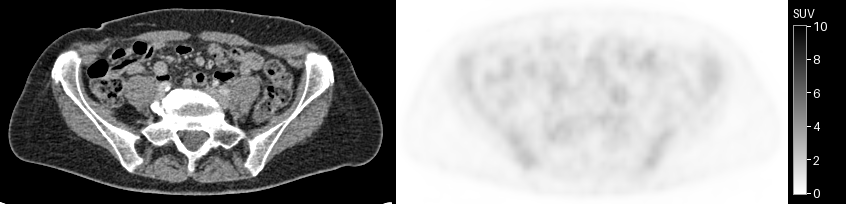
[18F]FDG PET/CT, axial slice; left: CT; right: PET, darker meaning more uptake.
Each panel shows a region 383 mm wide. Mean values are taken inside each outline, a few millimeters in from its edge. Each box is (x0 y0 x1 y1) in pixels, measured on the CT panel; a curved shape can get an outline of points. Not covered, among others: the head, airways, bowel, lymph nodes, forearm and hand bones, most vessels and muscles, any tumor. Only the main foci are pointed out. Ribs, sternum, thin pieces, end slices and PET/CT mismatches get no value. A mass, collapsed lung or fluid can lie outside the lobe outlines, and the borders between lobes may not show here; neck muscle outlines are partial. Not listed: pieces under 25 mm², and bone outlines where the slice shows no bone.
The slice passes through the pelvis.
Anatomy and uptake:
- Left iliac artery: (219 86 230 96)
- Right iliac artery: (157 81 170 91)
- Left iliac vein: (205 87 230 108)
- Right iliac vein: (154 92 164 100)
- Left deep back muscles: (197 155 242 182); SUVmean 0.9
- Right deep back muscles: (143 150 186 180); SUVmean 0.8
- Left gluteus medius: outline 325,92 329,93 329,108 318,128 301,142 271,156 271,150 290,124; SUVmean 0.7
- Right gluteus medius: outline 57,93 69,98 95,126 112,147 110,153 68,125 57,106; SUVmean 0.7
- Left psoas: (230 77 258 111); SUVmean 0.9
- Left iliacus: outline 304,75 303,91 289,114 269,128 260,129 263,124 293,102 297,87
- Right psoas: (123 75 156 108); SUVmean 1.0
- Right iliacus: (86 97 122 125)
- Left ilium: outline 308,52 321,53 329,60 333,80 284,127 270,147 262,168 253,176 245,166 250,156 250,141 286,120 296,108 307,83 305,60; SUVmean 1.8
- Right ilium: outline 66,50 76,50 81,58 78,85 85,102 106,123 132,133 133,148 141,158 141,163 132,171 122,165 113,144 66,94 62,83 54,79 54,63; SUVmean 1.7
- Sacrum: (142 112 244 166); SUVmean 1.6
- Vertebra: (163 90 216 109)